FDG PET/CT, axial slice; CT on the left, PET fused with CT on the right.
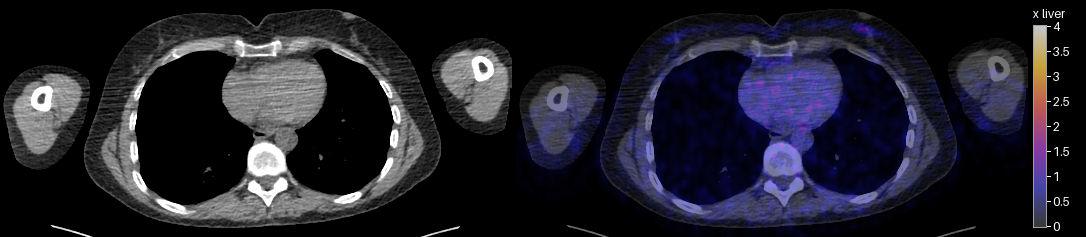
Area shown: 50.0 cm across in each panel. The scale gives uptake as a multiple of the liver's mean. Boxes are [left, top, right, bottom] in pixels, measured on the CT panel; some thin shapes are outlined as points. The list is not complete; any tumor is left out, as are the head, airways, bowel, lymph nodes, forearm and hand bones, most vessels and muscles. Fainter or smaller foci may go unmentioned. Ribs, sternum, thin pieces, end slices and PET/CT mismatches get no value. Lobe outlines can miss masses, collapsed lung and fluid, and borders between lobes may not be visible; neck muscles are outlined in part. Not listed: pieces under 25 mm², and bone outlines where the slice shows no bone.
Chest.
Outlined structures:
- Left lower lobe: [287, 74, 392, 193]; mean uptake 0.2 times the liver's
- Right lower lobe: [136, 88, 252, 204]; mean uptake 0.2 times the liver's
- Right middle lobe: [143, 51, 234, 110]; mean uptake 0.2 times the liver's
- Left upper lobe: [315, 48, 370, 107]; mean uptake 0.2 times the liver's
- Myocardium: outline 301,61 317,63 328,77 325,105 308,122 295,122 294,118 307,114 320,96 320,77 311,68 298,71 273,95 271,102 268,100 275,81
- Left atrium: [263, 105, 293, 122]; mean uptake 1.0 times the liver's
- Right atrium: [220, 71, 265, 122]; mean uptake 0.8 times the liver's
- Left ventricle: [272, 69, 320, 117]; mean uptake 0.8 times the liver's
- Right ventricle: [248, 58, 302, 96]; mean uptake 0.6 times the liver's
- Aorta: [275, 128, 298, 152]; mean uptake 0.7 times the liver's
- Left deep back muscles: [274, 192, 322, 214]; mean uptake 0.4 times the liver's
- Right deep back muscles: [218, 194, 263, 216]; mean uptake 0.3 times the liver's
- Left humerus: [472, 56, 493, 80]; mean uptake 0.1 times the liver's
- Right humerus: [31, 86, 52, 110]; mean uptake 0.2 times the liver's
- Sternum: [240, 43, 276, 55]
- Vertebrae (parts of two levels): [248, 143, 285, 174] and [274, 178, 285, 187] and [249, 182, 259, 187] and [249, 183, 287, 205]
- Right ribs: [135, 83, 143, 99] and [129, 112, 136, 128] and [131, 141, 137, 161] and [134, 171, 145, 191] and [157, 200, 193, 213]
- Left ribs: [337, 51, 356, 59] and [380, 81, 391, 97] and [392, 106, 399, 122] and [391, 129, 397, 147] and [378, 158, 391, 181] and [335, 192, 360, 202]